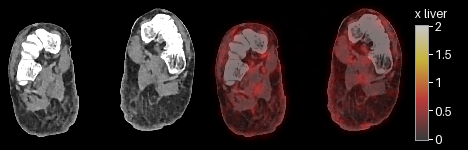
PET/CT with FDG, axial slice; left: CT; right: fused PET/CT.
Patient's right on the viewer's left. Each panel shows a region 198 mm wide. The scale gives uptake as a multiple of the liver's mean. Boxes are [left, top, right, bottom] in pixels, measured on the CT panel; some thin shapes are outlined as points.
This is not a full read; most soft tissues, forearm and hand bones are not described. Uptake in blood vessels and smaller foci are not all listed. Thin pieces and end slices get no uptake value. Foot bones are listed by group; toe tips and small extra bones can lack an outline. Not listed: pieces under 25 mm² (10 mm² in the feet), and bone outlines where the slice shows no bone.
Ankle or foot level.
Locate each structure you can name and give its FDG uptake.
Outlined structures:
- Left tarsal bones: [142, 13, 185, 73]; mean uptake 0.1 times the liver's
- Right tarsal bones: [17, 28, 59, 86]; mean uptake 0.1 times the liver's